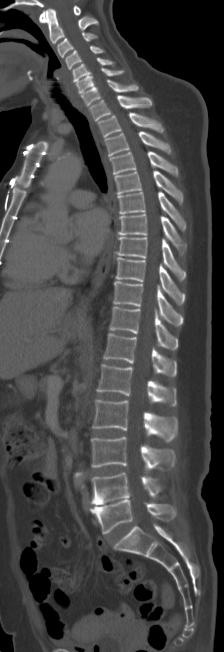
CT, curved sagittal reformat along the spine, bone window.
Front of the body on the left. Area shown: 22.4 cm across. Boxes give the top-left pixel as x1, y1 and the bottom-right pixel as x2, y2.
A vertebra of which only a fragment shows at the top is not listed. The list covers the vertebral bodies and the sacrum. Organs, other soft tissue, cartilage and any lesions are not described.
C1: x1=39 y1=12 x2=44 y2=22 (front arch). C2 at x1=44 y1=9 x2=64 y2=43 (with the dens). C3 at x1=58 y1=42 x2=69 y2=52. C4: x1=67 y1=54 x2=78 y2=64. The C5 vertebra is at x1=73 y1=66 x2=85 y2=78. C6: x1=78 y1=78 x2=92 y2=88. C7 at x1=83 y1=89 x2=98 y2=102. T1 at x1=91 y1=103 x2=108 y2=118. T2 at x1=100 y1=118 x2=118 y2=134. T3: x1=107 y1=135 x2=126 y2=152. T4 at x1=112 y1=154 x2=134 y2=172. The T5 vertebra is at x1=115 y1=173 x2=140 y2=192. T6 at x1=119 y1=194 x2=144 y2=213. The T7 vertebra is at x1=122 y1=215 x2=147 y2=234. T8 at x1=119 y1=238 x2=147 y2=256. T9 at x1=117 y1=259 x2=145 y2=280. T10: x1=114 y1=283 x2=142 y2=305. The T11 vertebra is at x1=112 y1=307 x2=139 y2=331. T12 at x1=106 y1=335 x2=136 y2=360. L1: x1=100 y1=367 x2=131 y2=393. The L2 vertebra is at x1=94 y1=401 x2=127 y2=427. L3 at x1=92 y1=439 x2=125 y2=466. The L4 vertebra is at x1=93 y1=474 x2=127 y2=504. The L5 vertebra is at x1=94 y1=500 x2=131 y2=530. Sacrum and coccyx at x1=114 y1=524 x2=200 y2=641.